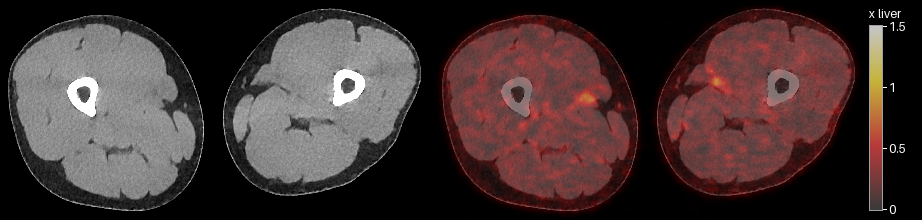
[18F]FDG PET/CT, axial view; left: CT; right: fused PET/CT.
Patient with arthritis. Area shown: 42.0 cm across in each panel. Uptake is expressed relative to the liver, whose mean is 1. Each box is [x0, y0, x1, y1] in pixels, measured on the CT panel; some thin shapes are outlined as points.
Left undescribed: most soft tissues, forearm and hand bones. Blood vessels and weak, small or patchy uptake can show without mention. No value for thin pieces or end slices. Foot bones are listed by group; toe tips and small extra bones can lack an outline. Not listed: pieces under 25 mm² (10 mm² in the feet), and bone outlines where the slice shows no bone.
The slice passes through the thighs.
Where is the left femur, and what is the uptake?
At [333, 67, 366, 105]; mean uptake 0.1 times the liver's.
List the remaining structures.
Right femur: [67, 75, 98, 115]; mean uptake 0.1 times the liver's